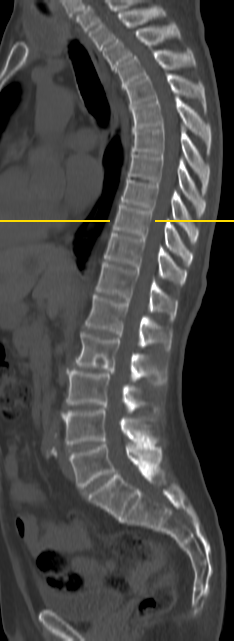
Sagittal CT along the spine; the yellow line, broken over the vertebra, marks the level of the next picture.
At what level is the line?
Level: T10.
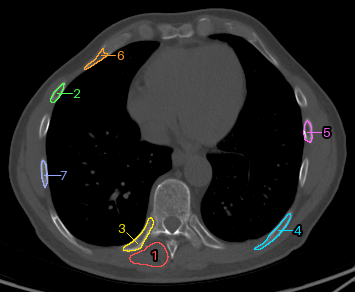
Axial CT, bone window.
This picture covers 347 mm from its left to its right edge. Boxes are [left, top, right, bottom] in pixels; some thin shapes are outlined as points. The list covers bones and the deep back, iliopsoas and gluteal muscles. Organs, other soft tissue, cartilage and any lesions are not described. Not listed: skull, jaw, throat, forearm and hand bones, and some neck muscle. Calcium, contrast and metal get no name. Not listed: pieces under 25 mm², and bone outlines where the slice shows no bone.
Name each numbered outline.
1: right deep back muscles
2: right 6th rib
3: right 10th rib
4: left 9th rib
5: left 7th rib
6: right 5th rib
7: right 8th rib
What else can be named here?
Part of T9: [166, 240, 177, 255]
T10 vertebra: [151, 179, 200, 246]
Left 5th rib: [250, 36, 278, 66]
Left 6th rib: [295, 89, 306, 107]
Left 8th rib: [299, 160, 307, 187]
Left 10th rib: outline 192,215 222,245 221,247 213,247 202,241 190,223
Right 7th rib: [39, 116, 48, 139]
Right 9th rib: [52, 214, 91, 253]
Sternum: [160, 24, 193, 38]
Left deep back muscles: [176, 243, 228, 267]